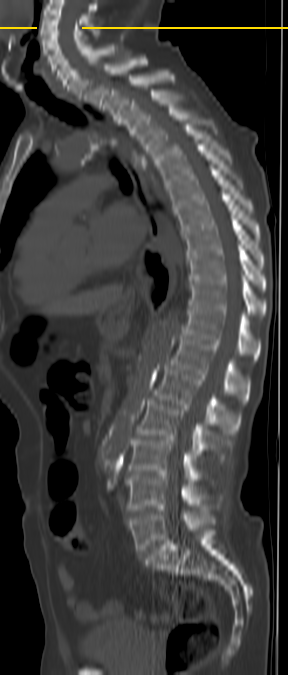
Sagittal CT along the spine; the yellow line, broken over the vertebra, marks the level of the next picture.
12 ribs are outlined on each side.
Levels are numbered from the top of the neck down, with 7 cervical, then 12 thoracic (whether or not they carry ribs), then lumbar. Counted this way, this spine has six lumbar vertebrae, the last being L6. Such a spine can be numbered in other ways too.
The slice is at C3.
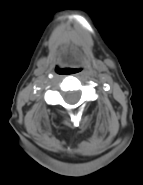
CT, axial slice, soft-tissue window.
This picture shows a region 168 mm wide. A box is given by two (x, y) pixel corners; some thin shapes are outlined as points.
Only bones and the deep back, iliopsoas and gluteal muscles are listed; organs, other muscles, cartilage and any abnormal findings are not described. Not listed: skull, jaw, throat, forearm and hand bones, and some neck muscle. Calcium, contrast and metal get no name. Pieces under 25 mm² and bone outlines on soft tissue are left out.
Part of C2 at (70, 111)-(80, 125). C3: (47, 76)-(96, 108). Part of C4 at (45, 91)-(55, 101).